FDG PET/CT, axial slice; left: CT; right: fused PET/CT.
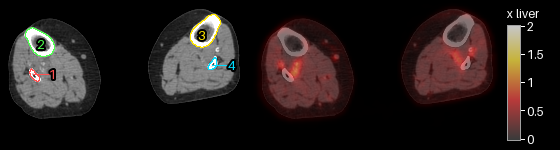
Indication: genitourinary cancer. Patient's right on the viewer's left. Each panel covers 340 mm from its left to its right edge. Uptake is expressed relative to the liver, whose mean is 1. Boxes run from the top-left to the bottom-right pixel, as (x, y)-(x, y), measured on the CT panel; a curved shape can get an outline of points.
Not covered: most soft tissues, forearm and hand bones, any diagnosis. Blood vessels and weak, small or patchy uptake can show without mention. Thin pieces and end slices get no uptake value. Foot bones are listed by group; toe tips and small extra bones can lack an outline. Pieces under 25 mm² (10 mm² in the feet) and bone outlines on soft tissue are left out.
Lower legs.
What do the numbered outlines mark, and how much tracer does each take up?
1: right fibula
2: right tibia, mean uptake 0.1 times the liver's
3: left tibia, mean uptake 0.1 times the liver's
4: left fibula